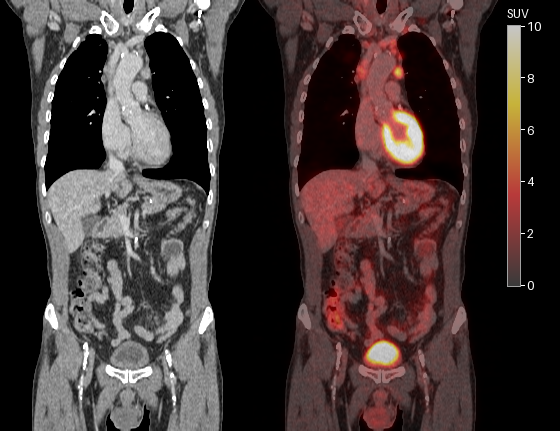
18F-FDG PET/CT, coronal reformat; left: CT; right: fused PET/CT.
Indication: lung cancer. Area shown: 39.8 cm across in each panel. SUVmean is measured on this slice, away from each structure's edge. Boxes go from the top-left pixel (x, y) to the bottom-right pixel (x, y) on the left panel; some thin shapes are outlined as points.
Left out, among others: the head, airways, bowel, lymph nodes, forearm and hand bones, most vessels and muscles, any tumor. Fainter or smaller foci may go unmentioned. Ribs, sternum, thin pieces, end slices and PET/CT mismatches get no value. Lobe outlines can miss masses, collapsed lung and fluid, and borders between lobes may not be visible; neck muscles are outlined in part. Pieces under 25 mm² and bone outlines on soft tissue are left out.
The plane lies in the middle of the trunk.
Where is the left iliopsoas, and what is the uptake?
At (173, 319) to (200, 379); SUVmean 0.7.
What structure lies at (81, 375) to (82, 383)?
Right femoral artery.
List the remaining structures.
Left femoral artery: (170, 373) to (174, 378)
Pulmonary artery: (132, 81) to (146, 100); SUVmean 1.9
Right atrium: (100, 105) to (130, 155); SUVmean 1.8
Right ilium: (45, 302) to (57, 329); SUVmean 0.6
Inferior vena cava: (109, 154) to (123, 171); SUVmean 1.2
Liver: (48, 169) to (131, 252); SUVmean 2.2
Left ilium: (198, 305) to (211, 333); SUVmean 0.9
Right middle lobe: (48, 97) to (105, 143); SUVmean 0.4
Right pubic bone: (104, 365) to (126, 383); SUVmean 1.5
Right iliopsoas: (58, 326) to (80, 378); SUVmean 0.7
Right lower lobe: (45, 137) to (104, 188); SUVmean 0.3
Pancreas: (100, 206) to (125, 237) and (142, 197) to (165, 213); SUVmean 1.5
Gallbladder: (81, 216) to (98, 235); SUVmean 2.3
Left clavicle: (137, 7) to (158, 31); SUVmean 0.9
Right clavicle: (101, 11) to (117, 35); SUVmean 1.2
Right ribs: (90, 26) to (100, 33) and (73, 37) to (78, 46) and (60, 60) to (66, 68) and (50, 75) to (57, 83) and (48, 94) to (52, 102) and (46, 111) to (50, 121) and (44, 131) to (48, 141) and (41, 156) to (45, 166) and (42, 184) to (45, 194) and (46, 212) to (49, 222)
Left pubic bone: (129, 365) to (152, 383); SUVmean 1.5
Left external iliac or femoral vein: (161, 356) to (169, 378)
Left ribs: (156, 26) to (166, 31) and (176, 37) to (181, 46) and (189, 60) to (194, 68) and (197, 79) to (202, 87) and (203, 99) to (206, 108) and (206, 120) to (210, 128) and (207, 139) to (211, 151) and (209, 163) to (214, 175) and (207, 191) to (211, 203) and (205, 221) to (207, 226)
Left ventricle: (130, 112) to (167, 160); SUVmean 7.7
Left humerus: (196, 0) to (209, 10)
Left lower lobe: (142, 116) to (209, 192); SUVmean 0.3
Urinary bladder: (110, 341) to (147, 370); peak above SUV 10, the top of the scale
Right external iliac or femoral artery: (83, 343) to (87, 368)
Right external iliac or femoral vein: (85, 349) to (94, 379)
Right thyroid lobe: (118, 4) to (125, 25)
Left upper lobe: (144, 32) to (202, 141); SUVmean 0.4
Aorta: (114, 54) to (141, 121); SUVmean 1.6
Right upper lobe: (53, 36) to (106, 98); SUVmean 0.4
Left thyroid lobe: (126, 6) to (138, 25)
Left external iliac or femoral artery: (165, 349) to (170, 364)
Portal and splenic vein: (118, 214) to (128, 222) and (105, 191) to (109, 196) and (142, 208) to (145, 215)
Stomach: (138, 180) to (181, 201); SUVmean 2.0
Myocardium: outline (142, 112) (153, 112) (160, 116) (169, 127) (169, 132) (172, 135) (172, 156) (164, 166) (158, 166) (157, 168) (148, 166) (133, 155) (132, 131) (141, 155) (147, 159) (160, 161) (167, 155) (168, 151) (167, 135) (164, 129) (153, 119) (143, 115); SUVmean 7.8
A focus of increased uptake lies in the chest, left of the midline, next to the aorta and the left upper lobe, at (140, 66) to (149, 78); peak SUV 7.2 in this picture. A focus of increased uptake lies in the chest, right of the midline, next to the right upper lobe and the aorta, at (104, 62) to (113, 78); peak SUV 4.3 in this picture. There is a focus of increased uptake in the chest, left of the midline, next to the left upper lobe (peak SUV 4.1 in this picture), at (136, 39) to (142, 53). A focus of increased uptake lies in the chest, left of the midline, next to the left upper lobe, at (145, 54) to (148, 57); peak SUV 3.5 in this picture. A focus of increased uptake lies in the chest, near the midline, at (128, 43) to (131, 46); peak SUV 3.2 in this picture.
Further areas of uptake in the abdomen or pelvis: (82, 311) to (86, 323); peak SUV 4.7 in this picture.